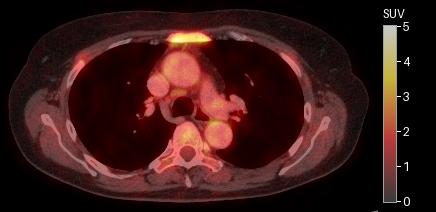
PET/CT with FDG, axial slice; fused image.
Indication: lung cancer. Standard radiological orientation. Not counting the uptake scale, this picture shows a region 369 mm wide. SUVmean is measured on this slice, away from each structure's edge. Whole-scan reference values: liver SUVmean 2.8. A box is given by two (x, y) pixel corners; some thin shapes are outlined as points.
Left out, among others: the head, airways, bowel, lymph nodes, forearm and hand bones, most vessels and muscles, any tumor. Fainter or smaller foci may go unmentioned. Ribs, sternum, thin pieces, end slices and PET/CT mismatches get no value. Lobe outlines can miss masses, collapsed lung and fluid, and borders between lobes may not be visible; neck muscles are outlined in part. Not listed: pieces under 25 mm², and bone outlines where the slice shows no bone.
Chest.
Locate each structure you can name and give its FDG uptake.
[{"structure": "left lower lobe", "location": "(217, 144)-(277, 167)"}, {"structure": "right lower lobe", "location": "outline (173, 127) (165, 148) (142, 167) (127, 170) (107, 165) (110, 161) (143, 151)"}, {"structure": "left upper lobe", "location": "(201, 40)-(303, 154)", "uptake": "SUVmean 0.5, well below the liver"}, {"structure": "right upper lobe", "location": "(69, 43)-(174, 163)", "uptake": "SUVmean 0.5, well below the liver"}, {"structure": "aorta", "location": "(163, 52)-(199, 86) and (204, 121)-(232, 148)", "uptake": "SUVmean 2.0, below the liver"}, {"structure": "pulmonary artery", "location": "(201, 83)-(231, 119)"}, {"structure": "left deep back muscles", "location": "(192, 168)-(226, 185)", "uptake": "SUVmean 0.8"}, {"structure": "right deep back muscles", "location": "(150, 168)-(183, 185)", "uptake": "SUVmean 0.9"}, {"structure": "left scapula", "location": "(280, 116)-(329, 174)"}, {"structure": "right scapula", "location": "outline (43, 114) (48, 115) (51, 119) (60, 135) (62, 144) (76, 158) (84, 161) (95, 175) (63, 149) (55, 131) (43, 122) (41, 118)"}, {"structure": "sternum", "location": "(168, 33)-(209, 42)"}, {"structure": "vertebrae (parts of two levels)", "location": "(155, 123)-(220, 171) and (186, 177)-(189, 185)"}, {"structure": "right ribs", "location": "(109, 40)-(129, 48) and (67, 61)-(83, 86) and (67, 120)-(75, 139) and (145, 142)-(172, 170) and (84, 155)-(131, 177)"}, {"structure": "left ribs", "location": "(237, 35)-(251, 40) and (281, 54)-(300, 76) and (304, 103)-(309, 120) and (289, 137)-(302, 154) and (204, 144)-(209, 153)"}]